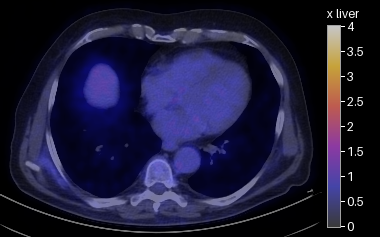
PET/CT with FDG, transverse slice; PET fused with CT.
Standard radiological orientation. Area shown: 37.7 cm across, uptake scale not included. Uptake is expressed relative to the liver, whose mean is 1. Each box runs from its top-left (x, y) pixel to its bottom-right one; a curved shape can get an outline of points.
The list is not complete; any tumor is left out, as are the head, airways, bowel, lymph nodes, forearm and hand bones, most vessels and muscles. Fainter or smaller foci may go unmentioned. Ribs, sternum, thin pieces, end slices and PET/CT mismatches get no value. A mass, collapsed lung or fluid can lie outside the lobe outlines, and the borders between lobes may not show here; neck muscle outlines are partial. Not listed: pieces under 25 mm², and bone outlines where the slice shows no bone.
Lower chest and upper abdomen.
Liver at (86, 65) to (116, 103). Left lower lobe (189, 131) to (271, 196): mean uptake 0.3 times the liver's. The right lower lobe is at (51, 87) to (160, 196), mean uptake 0.3 times the liver's. Right middle lobe (58, 39) to (156, 103): mean uptake 0.2 times the liver's. Left upper lobe, (227, 44) to (279, 139), mean uptake 0.2 times the liver's. The myocardium is at outline (224, 62) (235, 63) (244, 69) (250, 81) (250, 93) (246, 107) (238, 119) (229, 127) (212, 132) (207, 126) (225, 120) (239, 104) (244, 86) (241, 75) (233, 68) (225, 68) (213, 78) (205, 90) (186, 91) (211, 68), mean uptake 0.6 times the liver's. Left atrium, (153, 108) to (206, 142), mean uptake 0.8 times the liver's. Right atrium, (140, 69) to (176, 112), mean uptake 0.7 times the liver's. The left ventricle is at (183, 69) to (243, 125), mean uptake 0.7 times the liver's. The right ventricle is at (164, 50) to (224, 91), mean uptake 0.7 times the liver's. Aorta, (174, 147) to (199, 172), mean uptake 0.8 times the liver's. The left deep back muscles are at (161, 202) to (199, 215), mean uptake 0.4 times the liver's. The right deep back muscles are at (122, 201) to (152, 214). Right scapula: (26, 162) to (39, 170). Sternum: (157, 34) to (175, 41). Vertebrae (parts of two levels), (145, 160) to (172, 187) and (130, 191) to (186, 206) and (153, 201) to (159, 210), mean uptake 0.7 times the liver's. Right ribs at (75, 42) to (82, 47) and (48, 81) to (57, 110) and outline (47, 135) (51, 137) (64, 178) (52, 158) (48, 147) and (91, 198) to (125, 207). The left ribs are at (243, 38) to (258, 47) and (271, 65) to (282, 86) and (275, 111) to (283, 137) and outline (255, 177) (257, 177) (255, 182) (244, 193) (227, 204) (203, 202) (230, 196).